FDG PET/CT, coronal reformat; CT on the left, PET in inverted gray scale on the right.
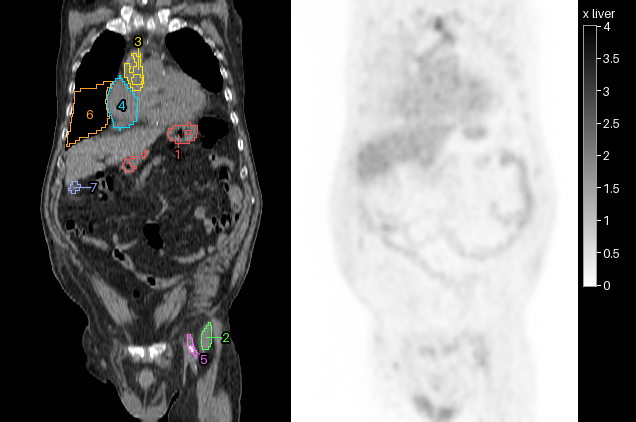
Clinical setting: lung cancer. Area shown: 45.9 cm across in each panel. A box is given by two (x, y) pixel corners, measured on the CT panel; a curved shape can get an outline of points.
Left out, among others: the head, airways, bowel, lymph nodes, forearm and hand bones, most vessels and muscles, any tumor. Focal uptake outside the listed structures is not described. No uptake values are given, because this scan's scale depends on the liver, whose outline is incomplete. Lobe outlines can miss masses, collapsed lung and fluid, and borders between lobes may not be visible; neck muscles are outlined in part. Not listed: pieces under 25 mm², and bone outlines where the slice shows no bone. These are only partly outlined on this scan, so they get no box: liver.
The plane lies in the front part of the trunk.
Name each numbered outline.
1: stomach
2: left iliopsoas
3: aorta
4: right atrium
5: left femoral artery
6: right middle lobe
7: gallbladder
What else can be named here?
Left upper lobe: (166, 28)-(222, 90)
Right upper lobe: (75, 31)-(123, 90)
Pancreas: outline (155, 156) (160, 156) (161, 162) (159, 165) (151, 166) (150, 171) (144, 178) (143, 187) (137, 187) (138, 178) (144, 166) (146, 166) (147, 163) (152, 163)
Myocardium: outline (163, 72) (182, 72) (183, 75) (189, 75) (190, 78) (194, 78) (204, 97) (203, 108) (194, 118) (190, 118) (189, 121) (176, 121) (175, 124) (174, 121) (173, 124) (157, 124) (156, 121) (150, 121) (149, 118) (146, 118) (143, 112) (142, 97) (153, 109) (153, 112) (159, 113) (160, 116) (185, 116) (196, 105) (197, 97) (193, 88) (182, 77) (171, 77) (159, 93) (154, 93) (153, 81) (155, 78) (159, 78)
Left ventricle: (144, 78)-(196, 115)
Right ventricle: outline (138, 97) (140, 97) (141, 100) (143, 115) (146, 119) (149, 119) (150, 122) (156, 122) (156, 124) (143, 124) (142, 121) (137, 121)
Left femoral vein: (183, 344)-(188, 355)
Junction of the right ventricular outflow tract and the main pulmonary artery: (145, 59)-(162, 80)
Left pubic bone near the pubic tubercle: (149, 344)-(164, 358)
Right pubic bone near the pubic tubercle: (129, 347)-(143, 355)
Left clavicle: (158, 9)-(168, 24)
Right clavicle: (121, 6)-(132, 21)
Sternum: (127, 16)-(142, 30) and (148, 19)-(154, 27)
Right ribs: (107, 25)-(110, 27) and (92, 34)-(97, 40) and (74, 63)-(78, 71) and (70, 84)-(73, 93) and (67, 106)-(71, 115) and (63, 128)-(66, 140) and (58, 156)-(62, 165)
Left ribs: (173, 22)-(184, 27) and (195, 28)-(201, 33) and (215, 53)-(221, 58) and (221, 69)-(226, 77) and (225, 91)-(230, 99) and (231, 113)-(237, 124) and (238, 138)-(242, 149) and (241, 166)-(246, 174)